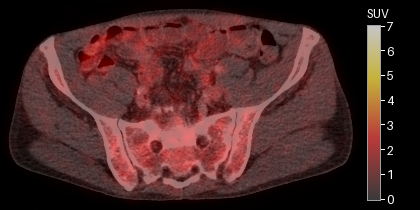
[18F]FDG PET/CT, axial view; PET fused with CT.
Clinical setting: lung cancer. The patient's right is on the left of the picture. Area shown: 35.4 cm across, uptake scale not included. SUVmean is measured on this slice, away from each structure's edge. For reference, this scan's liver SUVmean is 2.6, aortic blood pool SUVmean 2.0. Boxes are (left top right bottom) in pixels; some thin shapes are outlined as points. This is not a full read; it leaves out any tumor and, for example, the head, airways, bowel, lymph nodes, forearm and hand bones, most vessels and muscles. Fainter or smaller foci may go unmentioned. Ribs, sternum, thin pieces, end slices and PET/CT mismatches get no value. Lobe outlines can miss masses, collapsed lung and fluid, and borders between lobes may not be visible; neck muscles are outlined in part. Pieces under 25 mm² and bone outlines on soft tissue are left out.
The slice passes through the pelvis.
Structures:
- Left iliac artery: (215 65 218 72)
- Right iliac artery: (136 85 146 94)
- Left iliac vein: (207 84 221 100)
- Right iliac vein: (135 95 146 106)
- Left deep back muscles: (193 181 214 191)
- Right deep back muscles: (147 182 174 192)
- Left gluteus maximus: (241 130 328 184); SUVmean 0.6
- Right gluteus maximus: (30 138 114 187); SUVmean 0.5
- Left gluteus medius: outline 319,56 328,59 332,70 332,101 328,112 282,132 263,149 258,149 253,144 256,128 270,111 291,99 307,83; SUVmean 0.7
- Right gluteus medius: (22 76 103 154); SUVmean 0.6
- Right gluteus minimus: outline 39,59 44,62 47,77 69,101 69,104 58,100 47,89 39,72
- Left iliopsoas: (216 39 298 104); SUVmean 0.7
- Right iliopsoas: (62 56 135 115); SUVmean 0.8
- Left ilium: outline 304,27 318,35 317,43 309,51 306,69 295,83 261,110 252,127 249,155 243,171 228,181 225,177 230,172 228,136 235,129 235,110 263,101 289,78 298,60; SUVmean 1.7
- Right ilium: outline 48,38 54,38 55,54 70,90 91,108 120,122 118,130 124,151 135,173 135,184 131,189 119,183 108,166 104,139 95,118 51,80 47,58 39,47; SUVmean 1.7
- Sacrum: (119 110 235 187); SUVmean 1.8